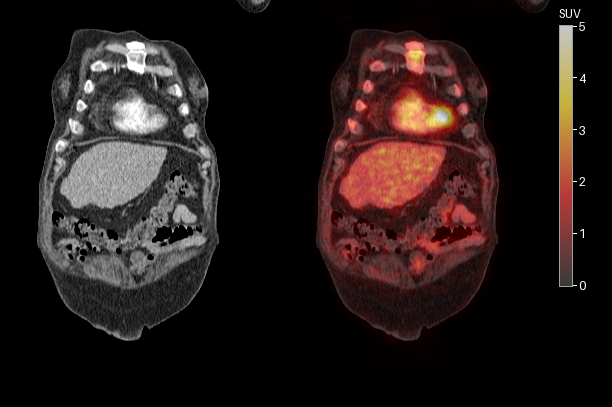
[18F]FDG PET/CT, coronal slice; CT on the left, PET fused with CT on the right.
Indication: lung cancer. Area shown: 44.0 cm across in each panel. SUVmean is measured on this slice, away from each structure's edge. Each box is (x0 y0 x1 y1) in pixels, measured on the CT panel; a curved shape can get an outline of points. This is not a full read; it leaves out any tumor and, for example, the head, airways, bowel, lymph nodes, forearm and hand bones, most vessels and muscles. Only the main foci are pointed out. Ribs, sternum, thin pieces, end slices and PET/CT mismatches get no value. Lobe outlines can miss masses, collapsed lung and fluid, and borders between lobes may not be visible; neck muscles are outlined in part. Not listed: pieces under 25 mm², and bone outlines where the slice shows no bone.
The plane lies in the front part of the trunk.
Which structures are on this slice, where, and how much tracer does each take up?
The liver is at (60 143 165 207). The myocardium is at (164 116 167 121), peak above SUV 5, the top of the scale. Right ventricle (113 90 165 134): SUVmean 2.7, above the liver. The sternum is at (125 41 145 72). The right ribs are at (91 62 101 70) and (83 81 90 91) and (77 101 84 110) and (68 120 76 130) and (56 141 62 147). Left ribs: (175 84 181 95) and (180 105 188 113).